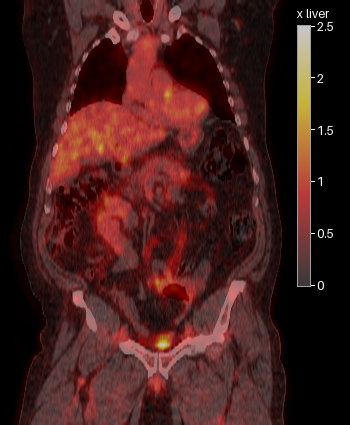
FDG PET/CT, coronal slice; PET fused with CT.
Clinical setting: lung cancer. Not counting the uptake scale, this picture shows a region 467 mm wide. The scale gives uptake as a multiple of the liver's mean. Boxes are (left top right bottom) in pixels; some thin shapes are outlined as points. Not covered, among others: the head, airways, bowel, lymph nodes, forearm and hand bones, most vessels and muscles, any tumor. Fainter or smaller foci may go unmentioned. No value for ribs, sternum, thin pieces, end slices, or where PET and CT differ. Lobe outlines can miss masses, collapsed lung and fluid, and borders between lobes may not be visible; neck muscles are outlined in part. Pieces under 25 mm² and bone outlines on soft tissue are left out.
The plane lies in the middle of the trunk.
[{"structure": "bladder", "location": "(157 341 170 349)"}, {"structure": "liver", "location": "(49 103 171 190)", "uptake": "here 0.9 times the whole liver's mean"}, {"structure": "middle lobe of the right lung", "location": "(70 84 122 111)", "uptake": "about 0.3 x liver"}, {"structure": "upper lobe of the left lung", "location": "(165 34 232 118)", "uptake": "about 0.2 x liver"}, {"structure": "upper lobe of the right lung", "location": "(79 41 127 83)", "uptake": "about 0.2 x liver"}, {"structure": "pancreas", "location": "outline 153,156 165,156 170,162 176,162 177,166 189,169 189,174 179,183 173,183 172,180 169,180 167,172 161,168 157,174 146,175 141,187 141,199 138,199 137,196 134,199 129,199 123,191 128,186 131,175 138,172 142,166 145,166 146,162 149,162", "uptake": "about 0.7 x liver"}, {"structure": "stomach with its contents", "location": "(177 128 204 152)", "uptake": "about 0.6 x liver"}, {"structure": "left lobe of the thyroid", "location": "(150 0 162 24)"}, {"structure": "right lobe of the thyroid", "location": "(128 0 141 21)"}, {"structure": "heart muscle", "location": "(161 91 209 127)", "uptake": "about 0.9 x liver"}, {"structure": "right atrium", "location": "(121 91 143 118)", "uptake": "about 0.7 x liver"}, {"structure": "left ventricle", "location": "(172 97 202 124)", "uptake": "about 0.9 x liver"}, {"structure": "right ventricle", "location": "(142 109 168 127)", "uptake": "about 0.7 x liver"}, {"structure": "aorta", "location": "(126 41 158 102)", "uptake": "about 0.8 x liver"}, {"structure": "left external iliac artery", "location": "(186 322 190 327)"}, {"structure": "right external iliac or femoral artery", "location": "(121 325 127 330)"}, {"structure": "left external iliac or femoral vein", "location": "(185 328 192 336)"}, {"structure": "right external iliac or femoral vein", "location": "(120 331 127 336)"}, {"structure": "portal or splenic vein", "location": "(146 175 167 180) and (117 141 122 143)"}, {"structure": "pulmonary trunk", "location": "(152 72 171 96)", "uptake": "about 0.7 x liver"}, {"structure": "left gluteus medius", "location": "(241 316 258 333)"}, {"structure": "left gluteus minimus", "location": "(232 297 245 343)", "uptake": "about 0.3 x liver"}, {"structure": "left iliopsoas muscle", "location": "(193 284 229 333) and (216 350 234 383)", "uptake": "about 0.2 x liver"}, {"structure": "right iliopsoas muscle", "location": "(86 297 119 343) and (78 350 98 374)", "uptake": "about 0.2 x liver"}, {"structure": "left acetabulum and pubis", "location": "outline 200,334 209,337 203,352 195,352 194,355 187,355 185,352 184,355 180,355 166,372 167,377 164,377 159,371 159,353 169,353 178,344 182,344 186,337 199,337", "uptake": "about 0.5 x liver"}, {"structure": "left iliac bone and acetabulum", "location": "outline 232,281 243,281 242,290 236,294 230,306 228,324 226,325 226,330 222,331 222,336 211,336 227,299", "uptake": "about 0.5 x liver"}, {"structure": "right pubis", "location": "outline 126,341 132,341 133,344 139,344 140,347 149,350 150,353 155,353 155,371 149,377 148,369 145,368 142,359 134,355 133,352 123,352 121,349 120,344 125,344", "uptake": "about 0.5 x liver"}, {"structure": "right iliac bone", "location": "outline 76,291 80,291 80,293 82,294 82,299 84,305 86,306 87,309 89,309 89,311 91,312 91,315 93,316 95,330 92,330 92,328 90,327 90,325 87,324 87,319 86,318 87,309 85,308 85,306 84,305 76,305 76,303 74,302 73,294 75,294"}, {"structure": "left clavicle", "location": "(169 6 179 21) and (162 34 168 43)"}, {"structure": "right clavicle", "location": "(113 12 137 40)"}, {"structure": "left femur", "location": "(211 344 218 352)"}, {"structure": "right ribs", "location": "(106 31 114 40) and (93 41 98 46) and (82 53 87 61) and (76 69 79 74) and (70 84 75 93) and (66 103 70 111) and (62 122 65 133) and (53 144 56 155) and (45 178 50 190)"}, {"structure": "left ribs", "location": "(177 28 185 33) and (196 37 201 43) and (210 50 215 55) and (217 62 222 71) and (223 81 228 90) and (229 97 232 105) and (235 116 240 124) and (244 137 248 149) and (253 169 257 183)"}]